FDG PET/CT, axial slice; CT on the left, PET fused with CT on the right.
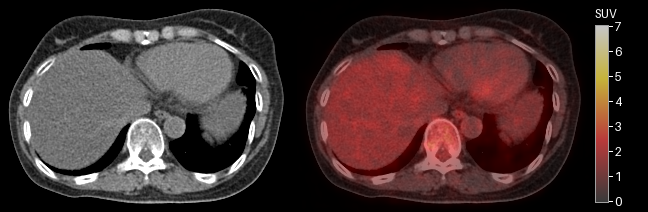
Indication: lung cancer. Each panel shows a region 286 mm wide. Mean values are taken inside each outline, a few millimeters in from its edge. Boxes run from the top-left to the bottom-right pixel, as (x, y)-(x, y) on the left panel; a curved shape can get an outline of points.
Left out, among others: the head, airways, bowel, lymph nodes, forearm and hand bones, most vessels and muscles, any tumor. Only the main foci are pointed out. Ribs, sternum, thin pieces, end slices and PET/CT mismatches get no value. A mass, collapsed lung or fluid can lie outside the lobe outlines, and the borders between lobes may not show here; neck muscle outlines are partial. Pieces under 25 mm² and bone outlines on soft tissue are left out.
Lower chest and upper abdomen.
Liver, (31, 51)-(141, 166) and (214, 101)-(236, 128), mean SUV 1.8. Lower lobe of the left lung outline (243, 86) (255, 87) (255, 111) (241, 153) (230, 165) (218, 171) (188, 170) (177, 159) (169, 143) (188, 132) (190, 121) (201, 124) (195, 132) (206, 149) (217, 141) (235, 139) (250, 105): mean SUV 0.7. Lower lobe of the right lung: outline (120, 132) (125, 134) (121, 148) (101, 170) (81, 174) (63, 173) (62, 171) (84, 169) (98, 161) (111, 148). Middle lobe of the right lung: (83, 43)-(108, 48). The upper lobe of the left lung is at (237, 63)-(255, 88). Heart muscle outline (208, 44) (227, 52) (233, 64) (232, 77) (222, 93) (210, 102) (199, 105) (185, 102) (177, 96) (174, 87) (186, 61): mean SUV 1.8. Left ventricle, (191, 51)-(227, 93), mean SUV 1.4. The right ventricle is at (140, 41)-(207, 90), mean SUV 1.1. Aorta, (163, 117)-(185, 139), mean SUV 1.4. IVC (128, 101)-(150, 119): mean SUV 1.3. Left paraspinal muscles, (151, 172)-(196, 191), mean SUV 0.7. Right paraspinal muscles (100, 172)-(141, 190): mean SUV 0.8. The vertebra is at (117, 119)-(166, 173), mean SUV 2.4. Right ribs at (37, 61)-(51, 74) and (23, 89)-(31, 105) and (25, 121)-(30, 142) and (36, 160)-(56, 177) and (76, 172)-(98, 183). Left ribs at (216, 40)-(238, 53) and (250, 64)-(261, 80) and (256, 94)-(261, 111) and (248, 123)-(253, 143) and (228, 155)-(244, 173) and (194, 172)-(215, 182).